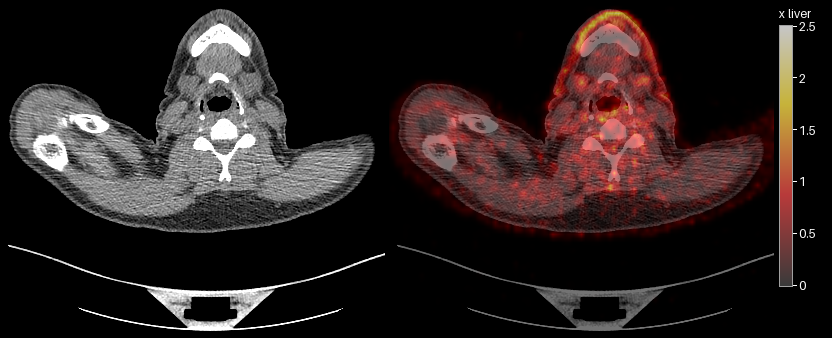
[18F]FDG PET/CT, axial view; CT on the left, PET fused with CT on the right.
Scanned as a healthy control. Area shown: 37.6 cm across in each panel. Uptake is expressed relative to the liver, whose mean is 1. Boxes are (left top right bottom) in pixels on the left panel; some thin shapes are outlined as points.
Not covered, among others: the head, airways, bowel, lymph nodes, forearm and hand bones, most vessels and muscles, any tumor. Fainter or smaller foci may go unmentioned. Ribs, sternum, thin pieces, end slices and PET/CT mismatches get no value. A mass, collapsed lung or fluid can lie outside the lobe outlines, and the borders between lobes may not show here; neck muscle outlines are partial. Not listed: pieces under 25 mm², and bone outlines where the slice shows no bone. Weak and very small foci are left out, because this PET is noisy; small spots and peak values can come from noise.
Level of the middle cervical spine.
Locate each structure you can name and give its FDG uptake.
Outlined structures:
Left deep back muscles (part): (232 157 254 186); mean uptake 0.5 times the liver's
Right deep back muscles (part): (189 161 214 186); mean uptake 0.5 times the liver's
Right clavicle: (69 115 108 132); mean uptake 0.2 times the liver's
Right scapula: (35 113 67 170); mean uptake 0.3 times the liver's
Cervical vertebrae (parts of two levels): (212 119 235 138) and outline 244,134 252,136 254,141 249,146 238,147 232,154 226,165 231,178 229,180 219,178 223,172 223,164 212,150 195,147 196,139 202,137 216,153 226,156; mean uptake 0.6 times the liver's
Focal uptake at the level of the middle of the neck, over 4 cm in front of the spine, at (187 12 241 48): peak uptake 2.0 times the liver's mean.